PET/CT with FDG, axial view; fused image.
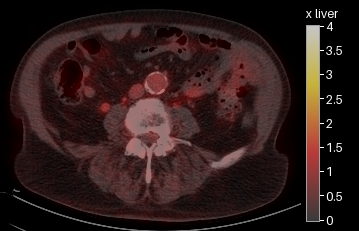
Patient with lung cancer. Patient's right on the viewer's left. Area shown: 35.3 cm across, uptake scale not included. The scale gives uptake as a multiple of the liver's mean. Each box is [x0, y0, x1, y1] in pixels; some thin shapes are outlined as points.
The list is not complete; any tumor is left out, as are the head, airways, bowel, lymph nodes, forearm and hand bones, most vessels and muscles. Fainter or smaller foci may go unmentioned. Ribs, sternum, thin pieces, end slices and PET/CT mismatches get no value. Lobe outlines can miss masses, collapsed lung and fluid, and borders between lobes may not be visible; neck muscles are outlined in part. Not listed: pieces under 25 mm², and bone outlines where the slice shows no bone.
Lower abdomen, at the iliac crests.
Structures:
- Aorta: [145, 72, 167, 93]; about 0.8 x liver
- IVC: [129, 85, 143, 98]
- Left paraspinal muscles: [154, 151, 205, 200]; about 0.3 x liver
- Right paraspinal muscles: [90, 153, 142, 199]; about 0.4 x liver
- Left psoas muscle: [173, 107, 196, 136]; about 0.3 x liver
- Right psoas muscle: [105, 105, 124, 136]; about 0.3 x liver
- Left iliac bone: [212, 149, 243, 167]
- Vertebrae (parts of two levels): [126, 103, 169, 134] and [125, 138, 139, 154] and [162, 143, 173, 149] and [134, 145, 144, 157] and [146, 145, 153, 182] and [155, 146, 164, 155]